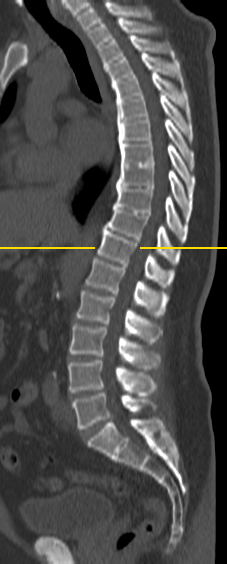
Sagittal CT along the spine; the yellow line, broken over the vertebra, marks the level of the next picture.
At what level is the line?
The line crosses the T12 vertebral body.
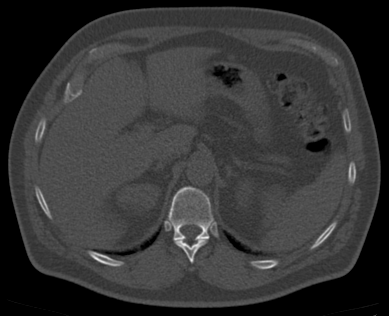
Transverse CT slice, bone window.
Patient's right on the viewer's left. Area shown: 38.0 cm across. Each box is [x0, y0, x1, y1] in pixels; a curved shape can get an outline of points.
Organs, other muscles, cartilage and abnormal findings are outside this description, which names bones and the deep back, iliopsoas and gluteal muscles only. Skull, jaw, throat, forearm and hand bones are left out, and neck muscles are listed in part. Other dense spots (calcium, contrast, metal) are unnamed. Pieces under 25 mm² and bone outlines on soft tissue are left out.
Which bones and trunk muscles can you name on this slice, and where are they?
On this slice:
Part of T11: [176, 240, 204, 262]
T12 vertebra: [169, 186, 212, 239]
Left 8th rib: [342, 109, 349, 131]
Left 9th rib: [349, 161, 355, 182]
Left 10th rib: [312, 222, 337, 248]
Left 11th rib: [252, 260, 278, 268]
Left 12th rib: [210, 224, 217, 236]
Right 8th rib: [65, 83, 75, 100]
Right 9th rib: [36, 118, 44, 140]
Right 10th rib: [35, 186, 51, 217]
Right 11th rib: [87, 251, 121, 265]
Right 12th rib: [165, 222, 170, 230]
Left deep back muscles: [196, 248, 255, 285]
Right deep back muscles: [121, 248, 184, 285]